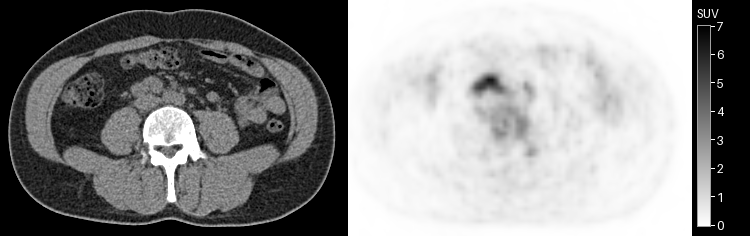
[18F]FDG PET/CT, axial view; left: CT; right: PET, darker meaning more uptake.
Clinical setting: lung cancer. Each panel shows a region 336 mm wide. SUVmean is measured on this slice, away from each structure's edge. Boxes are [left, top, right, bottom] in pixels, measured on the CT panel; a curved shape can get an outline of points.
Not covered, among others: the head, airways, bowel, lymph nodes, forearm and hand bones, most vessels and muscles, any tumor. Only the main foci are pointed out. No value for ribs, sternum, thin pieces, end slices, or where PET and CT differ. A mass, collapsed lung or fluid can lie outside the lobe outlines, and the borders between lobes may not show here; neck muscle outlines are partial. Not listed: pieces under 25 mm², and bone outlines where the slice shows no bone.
The slice passes through the abdomen.
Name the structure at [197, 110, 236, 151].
Left psoas muscle, mean SUV 0.7.
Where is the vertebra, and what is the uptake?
At [143, 108, 203, 202]; mean SUV 2.2.
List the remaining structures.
Right psoas muscle: [103, 107, 139, 151]; mean SUV 0.8
Right common iliac artery: [163, 92, 172, 100]
Right paraspinal muscles: [96, 164, 165, 211]; mean SUV 0.6
Left paraspinal muscles: [179, 163, 247, 213]; mean SUV 0.6
Left common iliac artery: [177, 95, 184, 103]
There is also increased uptake at [127, 76, 153, 90] (SUV up to 6.3 here).